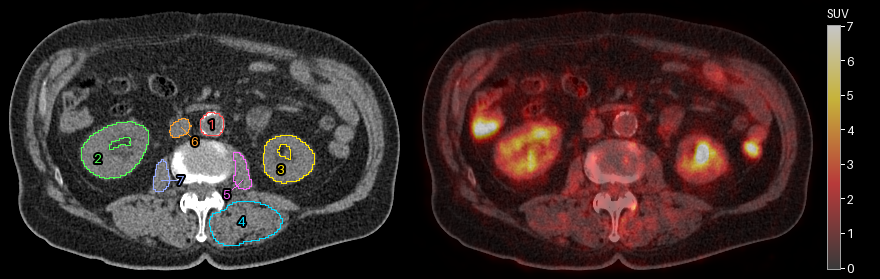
18F-FDG PET/CT, axial slice; CT on the left, PET fused with CT on the right.
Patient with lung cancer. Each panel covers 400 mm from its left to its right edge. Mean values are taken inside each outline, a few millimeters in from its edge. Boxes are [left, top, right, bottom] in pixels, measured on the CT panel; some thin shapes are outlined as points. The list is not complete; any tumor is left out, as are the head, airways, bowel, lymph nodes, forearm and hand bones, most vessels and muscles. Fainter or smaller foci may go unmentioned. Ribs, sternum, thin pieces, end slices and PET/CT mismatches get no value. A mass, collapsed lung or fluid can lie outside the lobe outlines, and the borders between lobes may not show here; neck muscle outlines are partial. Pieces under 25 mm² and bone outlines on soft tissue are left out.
Abdomen.
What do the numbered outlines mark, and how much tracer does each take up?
1: aorta, SUVmean 1.5
2: right kidney, SUVmean 3.5
3: left kidney, SUVmean 3.3
4: left deep back muscles, SUVmean 1.2
5: left psoas, SUVmean 1.1
6: inferior vena cava, SUVmean 1.5
7: right psoas, SUVmean 1.8
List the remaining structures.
Right deep back muscles: [118, 207, 195, 245]; SUVmean 1.1
Vertebrae (parts of two levels): outline 176,153 179,153 180,163 187,175 202,175 219,180 189,183 178,180 170,168 and [213, 192, 223, 208] and outline 193,195 200,202 207,198 219,201 219,206 212,206 206,212 203,227 205,240 196,238 200,232 200,219 195,210 187,208 183,211 184,202 and [181, 195, 186, 209]; SUVmean 1.2
Right rib: [55, 167, 62, 183]
Increased uptake in or close to the left kidney lies at [280, 142, 302, 167]; peak above SUV 7, the top of the scale. On PET there is increased uptake at [102, 140, 109, 147], [108, 150, 122, 170] and [118, 129, 135, 139], in or next to the right kidney (highest among them: peak SUV 6.5 in this picture).
There is also increased uptake at [332, 142, 344, 154] (peak above SUV 7, the top of the scale), outside the named organs. Uptake is also increased at [60, 118, 84, 137] (peak above SUV 7, the top of the scale).